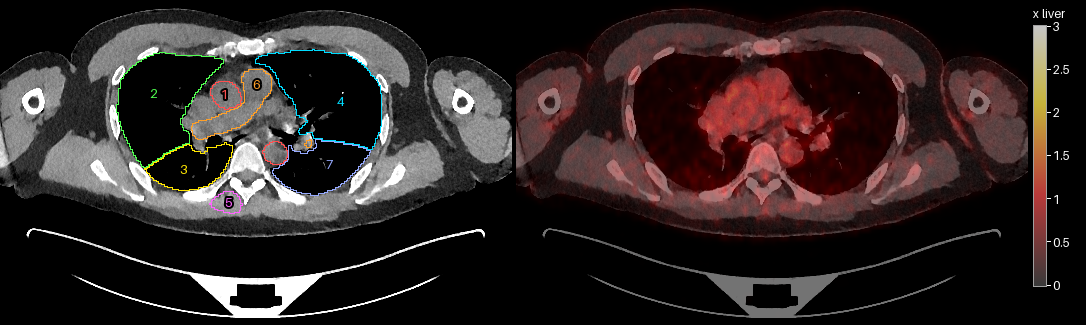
PET/CT with FDG, axial slice; CT on the left, PET fused with CT on the right.
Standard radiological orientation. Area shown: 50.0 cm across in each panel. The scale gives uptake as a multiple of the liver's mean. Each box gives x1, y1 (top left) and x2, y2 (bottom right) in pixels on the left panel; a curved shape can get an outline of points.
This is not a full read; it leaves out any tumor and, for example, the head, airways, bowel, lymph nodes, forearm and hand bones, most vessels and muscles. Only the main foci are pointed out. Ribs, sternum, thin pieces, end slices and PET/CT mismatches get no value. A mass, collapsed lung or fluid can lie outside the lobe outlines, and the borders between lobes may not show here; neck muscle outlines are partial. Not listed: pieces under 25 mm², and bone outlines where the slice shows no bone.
Chest.
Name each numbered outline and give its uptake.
1: aorta, about 0.9 x liver
2: upper lobe of the right lung, about 0.2 x liver
3: lower lobe of the right lung, about 0.4 x liver
4: upper lobe of the left lung, about 0.2 x liver
5: right paraspinal muscles, about 0.3 x liver
6: pulmonary artery, about 0.9 x liver
7: lower lobe of the left lung, about 0.3 x liver
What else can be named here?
Left paraspinal muscles: x1=251 y1=193 x2=291 y2=215; about 0.5 x liver
Left humerus: x1=453 y1=88 x2=473 y2=114; about 0.2 x liver
Right humerus: x1=21 y1=88 x2=43 y2=114; about 0.2 x liver
Left scapula: outline 398,165 403,165 404,173 397,183 378,190 363,203 356,201 367,196 375,188 383,187
Right scapula: outline 95,161 102,164 113,182 119,183 130,193 139,194 142,196 142,200 135,200 109,181 101,180 92,170 92,164
Sternum: x1=234 y1=40 x2=268 y2=53
Vertebrae (parts of two levels): x1=230 y1=144 x2=264 y2=172 and x1=232 y1=178 x2=241 y2=184 and x1=250 y1=179 x2=263 y2=186 and x1=230 y1=182 x2=263 y2=204; about 0.8 x liver
Right ribs: x1=138 y1=48 x2=157 y2=59 and x1=112 y1=66 x2=123 y2=84 and x1=111 y1=105 x2=119 y2=139 and outline 129,163 136,163 150,177 151,187 156,193 147,190 135,178 and outline 228,171 231,172 230,177 213,195 205,199 193,199 184,195 218,182
Left ribs: x1=349 y1=53 x2=367 y2=65 and x1=377 y1=74 x2=387 y2=92 and x1=380 y1=114 x2=388 y2=144 and x1=349 y1=163 x2=370 y2=193 and outline 264,171 276,183 307,200 296,202 282,197 264,176